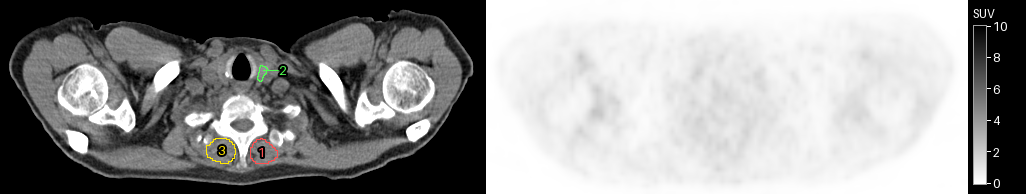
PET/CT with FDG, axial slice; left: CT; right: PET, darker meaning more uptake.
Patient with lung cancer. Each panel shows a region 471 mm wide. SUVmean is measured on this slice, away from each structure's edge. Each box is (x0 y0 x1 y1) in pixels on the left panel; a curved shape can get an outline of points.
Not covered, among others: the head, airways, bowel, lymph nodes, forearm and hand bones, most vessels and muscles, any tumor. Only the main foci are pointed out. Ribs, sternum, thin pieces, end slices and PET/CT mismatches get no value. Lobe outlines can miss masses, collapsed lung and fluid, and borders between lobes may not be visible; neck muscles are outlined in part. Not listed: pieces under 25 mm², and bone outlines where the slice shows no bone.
The slice passes through the thoracic inlet.
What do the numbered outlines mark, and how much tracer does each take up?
1: left deep back muscles, SUVmean 0.9
2: left thyroid lobe
3: right deep back muscles, SUVmean 1.1
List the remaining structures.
Right thyroid lobe: (218 68 222 77)
Left clavicle: (320 64 347 111); SUVmean 0.4
Right clavicle: (152 62 178 95); SUVmean 0.3
Left humerus: (383 61 434 113); SUVmean 0.8
Right humerus: (57 64 107 116); SUVmean 0.7
Left scapula: (355 90 395 126) and (407 119 430 140); SUVmean 1.0
Right scapula: (88 98 134 131) and (64 129 87 152); SUVmean 1.2
Vertebrae (parts of three levels): (224 96 243 107) and outline 249,102 260,111 266,130 252,138 241,160 236,142 210,124 220,121 224,110 and (269 130 282 144) and (204 136 209 143); SUVmean 1.2
Right rib: (186 114 208 126)
Left ribs: (258 104 299 115) and (283 131 292 138)